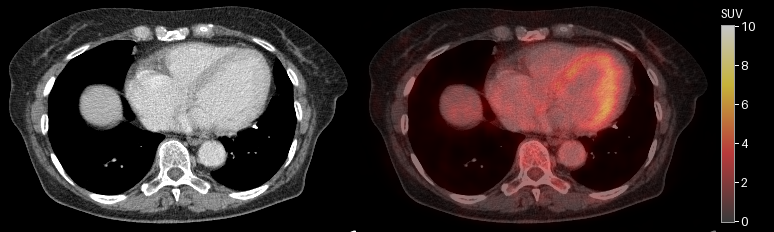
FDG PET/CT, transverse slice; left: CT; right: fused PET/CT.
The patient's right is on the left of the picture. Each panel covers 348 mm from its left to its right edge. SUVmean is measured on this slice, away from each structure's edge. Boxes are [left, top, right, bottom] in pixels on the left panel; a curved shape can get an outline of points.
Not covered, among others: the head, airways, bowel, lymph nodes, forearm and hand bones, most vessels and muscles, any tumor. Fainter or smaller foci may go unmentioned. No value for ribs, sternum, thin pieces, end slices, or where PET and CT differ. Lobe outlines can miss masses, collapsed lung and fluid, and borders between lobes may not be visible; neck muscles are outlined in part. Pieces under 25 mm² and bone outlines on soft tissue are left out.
Lower chest and upper abdomen.
| Structure | Location | Uptake |
|---|---|---|
| liver | [80, 85, 121, 127] | - |
| lower lobe of the left lung | [213, 94, 295, 189] | mean SUV 0.5 |
| lower lobe of the right lung | [48, 91, 163, 193] and [124, 103, 132, 118] | mean SUV 0.5 |
| middle lobe of the right lung | [48, 40, 133, 102] | mean SUV 0.3 |
| upper lobe of the left lung | [274, 60, 292, 96] | - |
| heart muscle | outline 237,48 252,48 263,54 270,66 272,81 266,104 257,119 246,129 222,133 214,125 236,122 250,112 259,98 264,84 261,62 249,53 237,56 216,81 196,97 195,102 188,98 188,91 214,62 | mean SUV 3.5 |
| left atrium | [176, 106, 212, 129] | - |
| right atrium | [125, 68, 186, 129] | mean SUV 2.2 |
| left ventricle | [196, 54, 263, 124] | mean SUV 3.3 |
| right ventricle | [153, 42, 236, 95] | mean SUV 1.8 |
| aorta | [197, 140, 226, 165] | mean SUV 2.1 |
| IVC | [144, 123, 160, 130] | - |
| left paraspinal muscles | [181, 188, 226, 209] | mean SUV 0.9 |
| right paraspinal muscles | [128, 190, 172, 207] | mean SUV 0.8 |
| sternum | [160, 30, 183, 40] | - |
| vertebrae (parts of two levels) | outline 170,140 176,140 186,148 190,173 207,183 206,192 199,192 181,182 165,184 145,195 145,185 161,172 161,146 and [173, 190, 178, 199] | mean SUV 2.8 |
| right ribs | [68, 46, 87, 58] and [44, 77, 53, 95] and [42, 114, 47, 133] and [51, 154, 72, 184] and [91, 194, 124, 202] | - |
| left ribs | [253, 39, 273, 50] and [287, 70, 297, 84] and [294, 102, 301, 119] and [285, 140, 297, 165] and [230, 185, 266, 198] | - |